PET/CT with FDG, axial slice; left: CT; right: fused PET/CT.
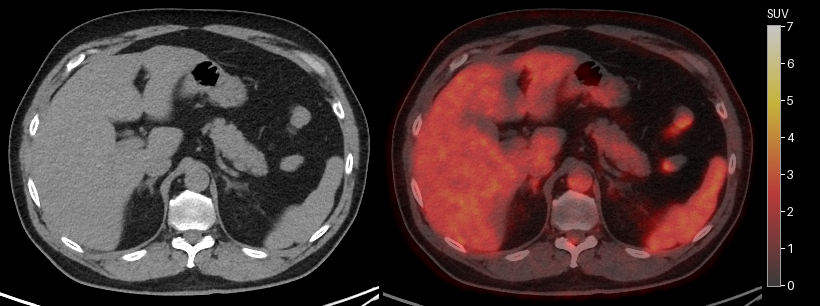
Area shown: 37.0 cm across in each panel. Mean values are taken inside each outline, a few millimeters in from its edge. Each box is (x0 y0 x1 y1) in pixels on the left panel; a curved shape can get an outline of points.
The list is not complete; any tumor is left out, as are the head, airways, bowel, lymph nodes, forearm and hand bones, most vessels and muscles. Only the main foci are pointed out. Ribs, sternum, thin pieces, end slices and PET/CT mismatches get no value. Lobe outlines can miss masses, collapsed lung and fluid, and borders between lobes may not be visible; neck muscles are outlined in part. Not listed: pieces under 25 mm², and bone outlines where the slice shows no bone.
The slice passes through the abdomen.
The left adrenal gland is at (222 176 244 190). Right adrenal gland: (138 177 157 195). Liver (33 45 206 250): SUVmean 2.3. Pancreas (207 119 268 175): SUVmean 1.4, below the liver. Spleen outline 333,156 341,159 341,176 326,218 308,238 281,249 269,249 264,244 265,236 278,223 285,208 300,205 318,187 327,161: SUVmean 2.7, above the liver. Stomach (182 59 247 107): SUVmean 1.1, below the liver. Aorta (184 165 209 190): SUVmean 2.1, similar to the liver. Inferior vena cava, (144 156 171 176), SUVmean 2.5, similar to the liver. Portal and splenic vein at (121 136 144 149) and (233 161 246 170). The left deep back muscles are at (197 248 273 278), SUVmean 0.6. Right deep back muscles, (109 248 185 278), SUVmean 0.6. Vertebrae (parts of two levels) at (178 191 208 201) and outline 209,241 212,241 209,247 199,249 194,254 192,266 190,267 188,266 188,253 173,245 184,242 194,246. Right ribs: (30 116 37 135) and (28 180 38 206) and (62 238 81 251) and (123 251 144 260). Left ribs: (333 102 343 118) and (346 154 352 173) and (310 227 327 240) and (243 248 266 257).